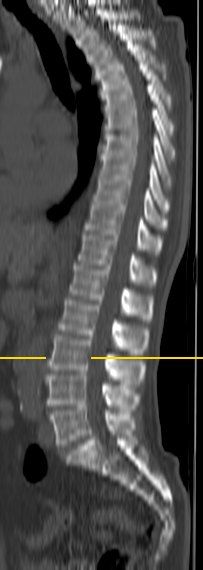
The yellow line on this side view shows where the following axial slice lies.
The slice is at L3.
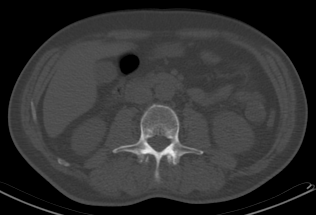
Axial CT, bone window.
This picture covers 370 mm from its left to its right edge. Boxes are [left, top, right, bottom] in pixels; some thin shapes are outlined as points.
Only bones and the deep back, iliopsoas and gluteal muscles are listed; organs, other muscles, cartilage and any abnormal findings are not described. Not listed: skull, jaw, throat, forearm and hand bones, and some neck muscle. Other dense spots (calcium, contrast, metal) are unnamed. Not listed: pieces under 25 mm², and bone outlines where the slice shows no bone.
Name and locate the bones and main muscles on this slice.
On this slice:
- L3: outline 153,105 170,108 178,121 179,143 202,152 186,152 176,163 169,153 162,155 156,171 157,162 153,154 144,153 140,160 137,154 130,151 114,152 118,147 132,145 139,140 141,118
- Right rib 12: [58, 159, 68, 165]
- Left paraspinal muscles: [163, 157, 221, 192]
- Right paraspinal muscles: [92, 155, 152, 194]
- Left psoas muscle: [183, 109, 208, 146]
- Right psoas muscle: [108, 109, 135, 145]